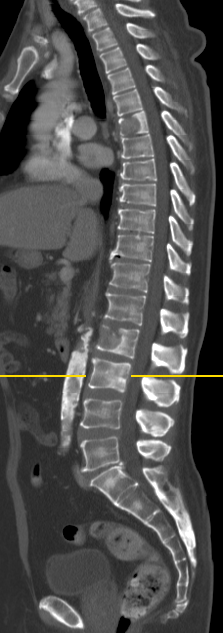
Sagittal CT along the spine; the yellow line, broken over the vertebra, marks the level of the next picture.
The slice is at L3.
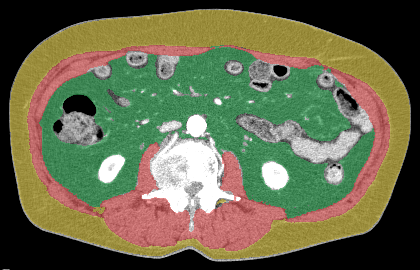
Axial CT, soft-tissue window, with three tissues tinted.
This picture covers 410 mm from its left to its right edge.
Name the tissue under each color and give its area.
Red: skeletal muscle, 157 cm²
Yellow: subcutaneous fat, 234 cm²
Green: visceral fat, 254 cm²